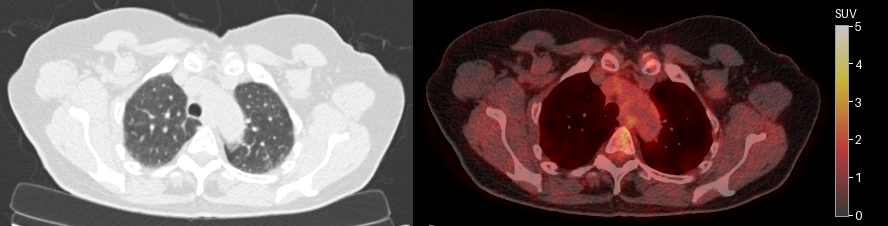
18F-FDG PET/CT, axial view (lung window); CT on the left, PET fused with CT on the right.
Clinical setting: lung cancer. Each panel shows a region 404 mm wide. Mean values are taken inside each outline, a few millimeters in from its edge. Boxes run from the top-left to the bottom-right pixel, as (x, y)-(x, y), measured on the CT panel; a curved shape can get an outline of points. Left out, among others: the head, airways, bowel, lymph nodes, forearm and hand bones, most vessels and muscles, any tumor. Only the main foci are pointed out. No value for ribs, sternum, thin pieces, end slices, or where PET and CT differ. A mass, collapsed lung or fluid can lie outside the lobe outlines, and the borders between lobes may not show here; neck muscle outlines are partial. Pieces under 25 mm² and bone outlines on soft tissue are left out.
Chest.
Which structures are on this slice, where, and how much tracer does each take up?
Outlined structures:
- Left upper lobe: (224, 81)-(294, 174); SUVmean about 0.6
- Right upper lobe: (122, 73)-(200, 166); SUVmean about 0.6
- Aorta: (206, 90)-(243, 137); SUVmean about 1.5
- Left deep back muscles: (207, 172)-(234, 193); SUVmean about 0.5
- Right deep back muscles: (169, 172)-(195, 191); SUVmean about 0.7
- Left clavicle: (225, 58)-(244, 74); SUVmean about 1.7
- Right clavicle: (183, 53)-(202, 70); SUVmean about 1.3
- Left scapula: outline (334, 133) (347, 133) (348, 136) (332, 147) (328, 159) (313, 176) (311, 185) (317, 192) (308, 195) (293, 188) (276, 200) (280, 187) (297, 181) (323, 160) (329, 137)
- Right scapula: outline (71, 107) (87, 112) (90, 143) (102, 161) (110, 164) (110, 169) (123, 174) (123, 188) (90, 174) (96, 170) (96, 161) (85, 140) (83, 124) (71, 115); SUVmean about 0.9
- Vertebrae (parts of two levels): (189, 126)-(217, 154) and outline (184, 161) (194, 163) (198, 167) (215, 163) (220, 166) (212, 169) (203, 178) (202, 191) (196, 193) (196, 175) (183, 165) and (223, 172)-(232, 179); SUVmean about 2.2
- Right ribs: (143, 63)-(168, 82) and (115, 103)-(123, 122) and (116, 146)-(123, 159) and (126, 163)-(140, 174) and (156, 167)-(171, 174)
- Left ribs: (252, 67)-(275, 89) and (289, 110)-(300, 131) and (293, 143)-(300, 157) and (283, 160)-(294, 173) and outline (222, 162) (247, 174) (275, 177) (269, 182) (263, 183) (247, 181) (232, 175)